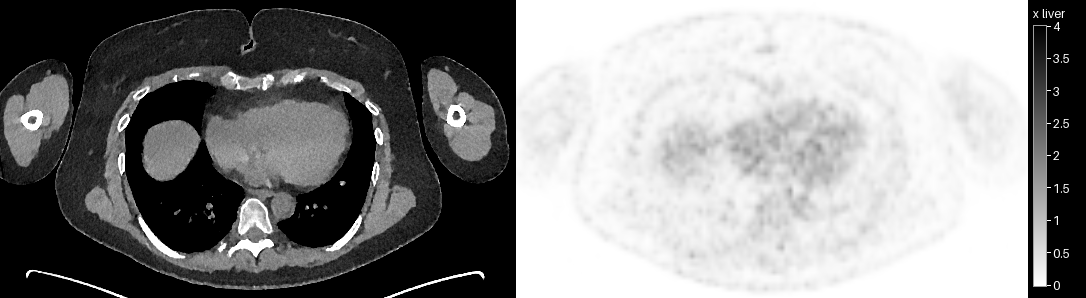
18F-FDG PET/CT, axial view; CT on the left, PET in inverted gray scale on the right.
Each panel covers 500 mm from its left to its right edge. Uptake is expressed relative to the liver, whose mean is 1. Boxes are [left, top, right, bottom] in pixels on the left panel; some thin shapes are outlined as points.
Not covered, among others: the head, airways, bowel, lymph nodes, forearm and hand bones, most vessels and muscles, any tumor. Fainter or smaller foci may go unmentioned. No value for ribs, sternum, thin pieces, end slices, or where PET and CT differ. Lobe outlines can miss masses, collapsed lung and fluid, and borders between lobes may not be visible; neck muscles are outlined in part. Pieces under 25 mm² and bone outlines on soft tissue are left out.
Lower chest and upper abdomen.
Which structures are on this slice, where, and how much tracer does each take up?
| Structure | Location | Uptake |
|---|---|---|
| liver | [140, 118, 201, 182] | mean uptake on this slice 0.9 times the whole liver's mean |
| left lower lobe | [278, 146, 374, 246] | mean uptake 0.3 times the liver's |
| right lower lobe | [124, 130, 243, 252] | mean uptake 0.3 times the liver's |
| right middle lobe | [126, 80, 212, 136] | mean uptake 0.2 times the liver's |
| left upper lobe | [345, 94, 375, 148] | mean uptake 0.2 times the liver's |
| myocardium | outline 315,102 333,105 344,113 348,121 348,144 327,177 319,183 300,186 291,183 286,176 313,175 331,158 341,135 337,116 328,110 317,110 303,118 290,134 275,141 268,152 264,141 295,111 | mean uptake 0.8 times the liver's |
| left atrium | [248, 155, 285, 180] | mean uptake 0.8 times the liver's |
| right atrium | [206, 116, 262, 169] | mean uptake 1.0 times the liver's |
| left ventricle | [269, 111, 340, 177] | mean uptake 1.0 times the liver's |
| right ventricle | [237, 98, 314, 143] | mean uptake 0.9 times the liver's |
| aorta | [272, 192, 295, 219] | mean uptake 0.9 times the liver's |
| left deep back muscles | [260, 250, 310, 269] | mean uptake 0.3 times the liver's |
| right deep back muscles | [208, 250, 251, 269] | mean uptake 0.4 times the liver's |
| left humerus | [447, 104, 466, 126] | mean uptake 0.3 times the liver's |
| right humerus | [20, 109, 42, 129] | mean uptake 0.2 times the liver's |
| sternum | [235, 77, 264, 88] | - |
| vertebra | [238, 199, 271, 234] and [228, 239, 273, 255] | mean uptake 0.7 times the liver's |
| right ribs | [134, 87, 148, 100] and [118, 115, 128, 130] and [118, 153, 123, 174] and outline 138,218 142,219 158,241 170,248 172,252 176,252 183,257 172,257 158,249 154,242 147,237 and [219, 243, 226, 252] | - |
| left ribs | [326, 79, 350, 92] and [366, 102, 377, 115] and [375, 128, 382, 144] and [372, 162, 377, 184] and [326, 216, 360, 251] | - |